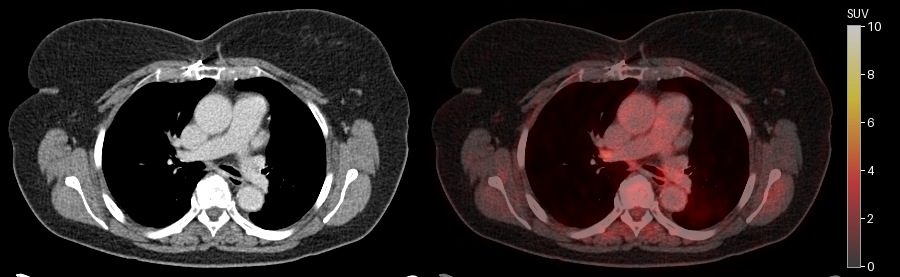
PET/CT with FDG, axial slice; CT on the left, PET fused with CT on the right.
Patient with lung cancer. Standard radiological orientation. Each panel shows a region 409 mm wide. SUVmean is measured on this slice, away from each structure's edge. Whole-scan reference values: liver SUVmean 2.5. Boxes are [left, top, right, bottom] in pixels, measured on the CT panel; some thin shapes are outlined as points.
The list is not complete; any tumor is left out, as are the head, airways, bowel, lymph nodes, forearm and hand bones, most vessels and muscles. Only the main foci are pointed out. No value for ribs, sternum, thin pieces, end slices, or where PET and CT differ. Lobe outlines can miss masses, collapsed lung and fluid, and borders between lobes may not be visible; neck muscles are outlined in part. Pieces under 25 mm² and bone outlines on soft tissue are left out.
Chest.
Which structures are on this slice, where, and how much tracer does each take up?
| Structure | Location | Uptake |
|---|---|---|
| left lower lobe | outline 266,196 274,196 267,198 268,207 276,207 277,199 279,199 280,203 288,209 283,216 286,226 276,229 258,226 261,222 261,214 257,210 263,208 | - |
| right lower lobe | [120, 172, 205, 226] | SUVmean about 0.6, well below the liver |
| left upper lobe | [237, 78, 325, 214] | SUVmean about 0.5, well below the liver |
| right upper lobe | [103, 79, 214, 201] | SUVmean about 0.5, well below the liver |
| aorta | [195, 95, 231, 134] and [237, 185, 263, 211] | SUVmean about 1.9, below the liver |
| pulmonary artery | outline 246,96 262,99 265,105 246,144 246,152 265,178 263,186 244,177 234,151 206,160 187,157 204,142 227,131 235,102 | SUVmean about 1.9, below the liver |
| left deep back muscles | [218, 225, 253, 246] | SUVmean about 1.6 |
| right deep back muscles | [175, 225, 210, 243] | SUVmean about 1.8 |
| left scapula | [324, 169, 357, 222] | - |
| right scapula | [66, 176, 106, 227] | - |
| sternum | [195, 63, 220, 79] | - |
| vertebrae (parts of two levels) | [198, 176, 230, 208] and [198, 212, 208, 218] and [220, 213, 228, 218] and [198, 218, 226, 234] | - |
| right ribs | [95, 130, 103, 167] and [104, 195, 125, 221] and outline 193,197 199,211 184,226 178,231 159,237 149,235 166,229 184,217 192,207 | - |
| left ribs | [256, 68, 267, 76] and [309, 104, 327, 136] and [314, 174, 331, 208] and outline 232,202 236,212 243,219 261,230 288,231 290,234 280,238 266,238 249,233 230,215 228,207 | - |